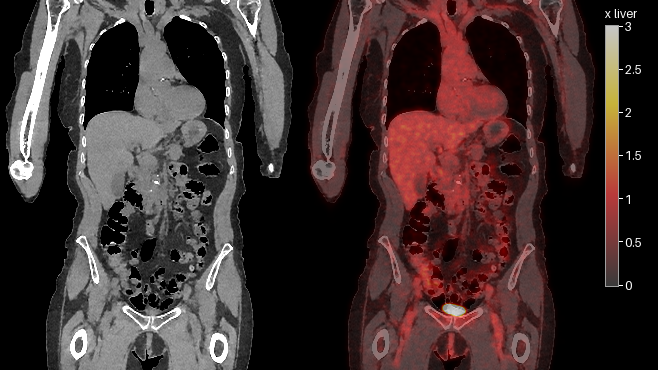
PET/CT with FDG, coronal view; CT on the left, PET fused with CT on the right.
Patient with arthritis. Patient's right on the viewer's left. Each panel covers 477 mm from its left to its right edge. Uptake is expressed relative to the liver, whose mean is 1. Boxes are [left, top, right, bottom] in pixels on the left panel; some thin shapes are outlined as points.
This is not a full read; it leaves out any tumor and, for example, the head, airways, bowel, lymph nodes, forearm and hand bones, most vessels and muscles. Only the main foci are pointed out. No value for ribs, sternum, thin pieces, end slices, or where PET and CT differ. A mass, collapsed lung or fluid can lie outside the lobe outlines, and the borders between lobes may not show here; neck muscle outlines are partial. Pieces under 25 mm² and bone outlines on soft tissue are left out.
The plane lies in the middle of the trunk.
The urinary bladder is at [145, 307, 157, 314]. Gallbladder [111, 172, 123, 196]: mean uptake 0.6 times the liver's. The liver is at [85, 111, 178, 209], mean uptake on this slice 1.0 times the whole liver's mean. Left lower lobe at [205, 106, 224, 125]. Right lower lobe at outline 100,104 131,108 100,110 93,114 84,125 85,111. Right middle lobe, [84, 77, 137, 110], mean uptake 0.1 times the liver's. The left upper lobe is at [164, 16, 225, 114], mean uptake 0.1 times the liver's. Right upper lobe [85, 21, 138, 80]: mean uptake 0.1 times the liver's. Pancreas [137, 155, 157, 181] and [167, 142, 182, 159]: mean uptake 0.7 times the liver's. Stomach, [181, 120, 206, 145], mean uptake 0.5 times the liver's. Left thyroid lobe: [154, 0, 160, 13]. Right thyroid lobe: [139, 0, 144, 13]. Myocardium: outline 180,84 193,85 204,96 204,108 201,113 193,118 176,118 165,109 164,100 162,99 168,102 171,108 181,115 194,114 199,109 200,99 197,92 191,88 176,88 175,86. The right atrium is at [133, 80, 161, 116], mean uptake 0.9 times the liver's. Left ventricle, [162, 87, 199, 114], mean uptake 0.8 times the liver's. The right ventricle is at [154, 106, 172, 120], mean uptake 0.8 times the liver's. Aorta [140, 41, 167, 93] and [150, 176, 157, 200]: mean uptake 0.9 times the liver's. Left external iliac or femoral artery: [184, 282, 190, 291]. Right external iliac or femoral artery at [112, 276, 117, 284]. Left external iliac or femoral vein at [182, 289, 188, 300]. The right external iliac or femoral vein is at [113, 284, 119, 295]. Portal and splenic vein at [128, 142, 136, 148] and [145, 154, 157, 155] and [164, 150, 167, 154]. Pulmonary artery, [158, 57, 174, 76], mean uptake 0.9 times the liver's. Left gluteus medius, [222, 259, 237, 298], mean uptake 0.2 times the liver's. Right gluteus medius, [68, 257, 80, 288], mean uptake 0.2 times the liver's. The left gluteus minimus is at [216, 260, 226, 300], mean uptake 0.2 times the liver's. Right gluteus minimus [79, 247, 88, 284]: mean uptake 0.2 times the liver's. The left iliopsoas is at outline 216,255 216,259 210,267 204,282 206,299 214,309 210,328 205,330 192,290 199,276, mean uptake 0.3 times the liver's. Right iliopsoas, [89, 257, 111, 323], mean uptake 0.3 times the liver's. Left ilium, outline 225,242 229,242 232,248 221,257 213,283 207,289 205,286 207,277, mean uptake 0.4 times the liver's. Left pubic bone [151, 307, 180, 329]: mean uptake 0.9 times the liver's. Right ilium outline 79,235 83,235 87,242 95,269 97,270 97,283 92,278 88,256 84,247 76,240: mean uptake 0.4 times the liver's. The right pubic bone is at [122, 305, 149, 328], mean uptake 0.8 times the liver's. Left femur [210, 332, 227, 361]: mean uptake 0.3 times the liver's. Right femur, [70, 329, 86, 358], mean uptake 0.3 times the liver's. The left humerus is at [237, 0, 260, 35] and [269, 164, 272, 169], mean uptake 0.2 times the liver's. Right humerus outline 46,0 67,0 69,1 69,6 60,14 52,50 48,57 36,114 34,115 27,156 27,159 32,164 32,169 25,173 21,169 23,165 23,154 20,149 21,121 23,120 25,107 34,83 37,61 47,28 48,9: mean uptake 0.2 times the liver's. Left scapula at [221, 0, 229, 3]. Right scapula: [74, 0, 81, 1]. Right ribs: [114, 19, 124, 25] and [100, 29, 105, 34] and [89, 44, 93, 49] and [84, 60, 88, 68] and [82, 80, 84, 86] and [81, 95, 83, 104] and [80, 114, 83, 124] and [82, 136, 84, 145] and [81, 154, 83, 161]. The left ribs are at [180, 15, 190, 20] and [199, 22, 206, 26] and [214, 36, 219, 41] and [222, 52, 226, 59] and [225, 70, 228, 79] and [225, 87, 228, 95] and [225, 105, 227, 114] and [225, 129, 227, 138] and [227, 147, 230, 156] and [229, 166, 233, 173].